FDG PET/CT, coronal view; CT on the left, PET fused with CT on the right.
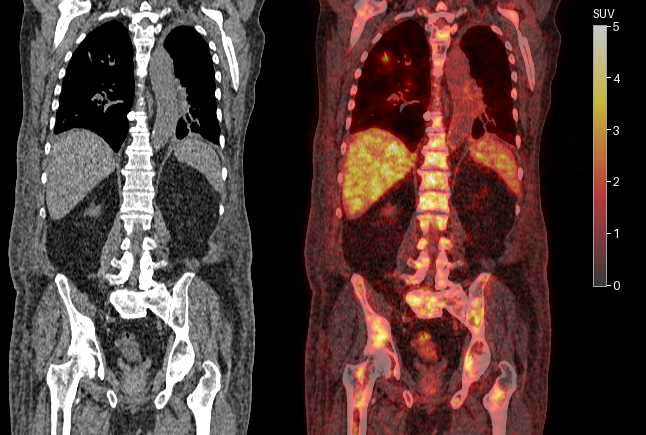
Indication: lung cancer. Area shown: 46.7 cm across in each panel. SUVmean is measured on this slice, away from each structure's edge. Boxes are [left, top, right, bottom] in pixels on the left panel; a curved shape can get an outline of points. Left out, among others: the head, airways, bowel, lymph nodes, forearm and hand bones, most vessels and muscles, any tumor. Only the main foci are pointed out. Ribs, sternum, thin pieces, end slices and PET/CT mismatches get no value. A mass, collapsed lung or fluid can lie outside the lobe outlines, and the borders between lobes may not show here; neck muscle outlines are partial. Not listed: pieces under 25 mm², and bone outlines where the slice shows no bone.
The plane lies in the back part of the trunk.
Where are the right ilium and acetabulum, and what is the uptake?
Outline 57,274 62,274 66,277 73,303 92,322 94,338 100,354 101,366 103,367 103,378 101,380 96,374 90,376 93,364 87,355 84,353 69,353 69,345 72,342 72,326 68,309 55,282; SUVmean 2.2.
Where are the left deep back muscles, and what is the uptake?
At [149, 0, 164, 10]; SUVmean 0.8.
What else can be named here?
Right inferior pubic (ischiopubic) ramus and ischium: [107, 390, 115, 406]
Left ribs: [155, 24, 160, 33] and [194, 26, 204, 35] and [208, 41, 214, 50] and [212, 54, 217, 63] and [215, 71, 220, 81] and [215, 88, 219, 100] and [216, 109, 220, 121] and [220, 135, 223, 147] and [222, 167, 226, 179] and [219, 204, 222, 213]
Right femur: [46, 351, 94, 434]; SUVmean 1.4
Left gluteus medius: [189, 279, 226, 359]; SUVmean 0.6
Right psoas: [102, 214, 120, 273]; SUVmean 0.9
Right humerus: [57, 0, 64, 1]
Vertebrae (parts of 16 levels): [140, 2, 150, 10] and [121, 9, 130, 16] and [161, 9, 168, 16] and [133, 11, 157, 21] and [134, 21, 153, 42] and [135, 43, 152, 57] and [135, 58, 148, 72] and [137, 73, 146, 78] and [127, 111, 143, 115] and [127, 116, 147, 130] and [128, 133, 150, 149] and [125, 150, 151, 168] and [121, 171, 153, 188] and [121, 191, 153, 211] and [121, 214, 150, 231] and [142, 236, 156, 248] and [121, 238, 129, 248] and [110, 251, 132, 269] and outline 145,251 148,251 150,260 155,264 161,261 167,263 159,265 158,267 151,267 149,263 144,271 141,271 139,261 and [104, 268, 128, 284] and [139, 268, 156, 284]; SUVmean 3.1
Left upper lobe: [163, 26, 211, 61]; SUVmean 0.5
Right kidney: [85, 204, 100, 215]
Left scapula: outline 200,6 204,9 219,9 220,11 222,29 231,41 236,60 236,87 233,85 230,74 229,62 224,50 220,28 216,21 204,14 204,11 199,8; SUVmean 1.5
Right lower lobe: [54, 67, 133, 151]; SUVmean 0.6
Sacrum: [109, 285, 171, 321]; SUVmean 2.3
Left gluteus minimus: [193, 339, 199, 350]
Liver: [45, 129, 114, 218]; SUVmean 3.0
Left femur: [187, 360, 219, 434]; SUVmean 1.4
Right deep back muscles: [121, 0, 139, 12]; SUVmean 0.9
Left ilium, acetabulum and ischium: [154, 272, 193, 408]; SUVmean 2.0
Left psoas: [154, 210, 167, 241]; SUVmean 1.0
Right upper lobe: [64, 21, 132, 78]; SUVmean 0.6
Left gluteus maximus: [223, 341, 228, 350]
Right gluteus minimus: [51, 304, 71, 361]; SUVmean 0.5
Right ribs: [101, 13, 115, 18] and [129, 24, 133, 31] and [76, 34, 85, 42] and [65, 52, 71, 61] and [59, 69, 64, 78] and [55, 86, 59, 95] and [52, 101, 58, 110] and [50, 118, 54, 128] and [45, 142, 49, 153] and [41, 172, 45, 183] and [40, 208, 44, 216]
Right iliopsoas: [72, 287, 93, 314]; SUVmean 0.7
Aorta: [149, 49, 179, 147]; SUVmean 1.4
Right gluteus medius: [32, 283, 59, 368]; SUVmean 0.5
Left lower lobe: [173, 58, 219, 143] and [175, 118, 188, 138]; SUVmean 0.6
Spleen: [174, 141, 222, 188]; SUVmean 2.4
Right scapula: [54, 0, 89, 46]; SUVmean 1.7